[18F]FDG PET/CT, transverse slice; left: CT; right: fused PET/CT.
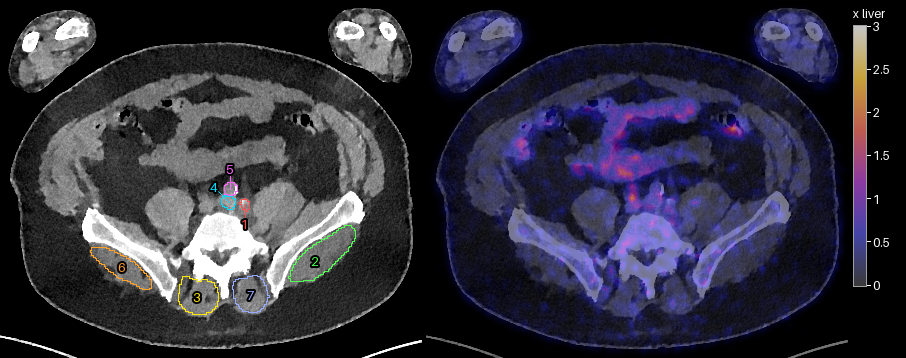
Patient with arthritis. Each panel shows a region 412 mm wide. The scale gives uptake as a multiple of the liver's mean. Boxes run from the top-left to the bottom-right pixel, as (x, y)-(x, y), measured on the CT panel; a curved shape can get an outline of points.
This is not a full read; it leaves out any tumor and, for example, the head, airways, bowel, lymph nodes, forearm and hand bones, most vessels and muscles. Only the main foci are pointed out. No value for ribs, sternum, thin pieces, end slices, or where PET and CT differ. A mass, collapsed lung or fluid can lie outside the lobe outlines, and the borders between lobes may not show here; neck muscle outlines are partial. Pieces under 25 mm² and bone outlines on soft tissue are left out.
Pelvic level.
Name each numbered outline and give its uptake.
1: left iliac artery
2: left gluteus medius, mean uptake 0.2 times the liver's
3: right deep back muscles, mean uptake 0.3 times the liver's
4: left common iliac vein
5: right iliac artery
6: right gluteus medius, mean uptake 0.2 times the liver's
7: left deep back muscles, mean uptake 0.3 times the liver's
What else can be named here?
Right common iliac vein: (199, 196)-(214, 211)
Left iliopsoas: (252, 184)-(337, 237); mean uptake 0.2 times the liver's
Right psoas: (148, 190)-(192, 238); mean uptake 0.2 times the liver's
Right iliacus: (115, 221)-(154, 244); mean uptake 0.3 times the liver's
Left ilium: outline (349, 192) (360, 199) (361, 220) (344, 224) (305, 246) (292, 261) (284, 276) (283, 288) (276, 297) (267, 272) (278, 248) (323, 221); mean uptake 0.4 times the liver's
Right ilium: outline (88, 208) (95, 208) (130, 241) (160, 253) (167, 271) (175, 279) (171, 297) (161, 294) (152, 276) (134, 258) (84, 237) (82, 222); mean uptake 0.5 times the liver's
Sacrum: (173, 259)-(180, 266)
Vertebra: (181, 212)-(267, 298); mean uptake 0.6 times the liver's